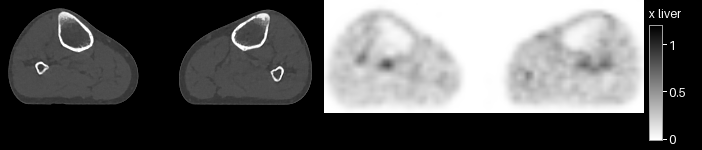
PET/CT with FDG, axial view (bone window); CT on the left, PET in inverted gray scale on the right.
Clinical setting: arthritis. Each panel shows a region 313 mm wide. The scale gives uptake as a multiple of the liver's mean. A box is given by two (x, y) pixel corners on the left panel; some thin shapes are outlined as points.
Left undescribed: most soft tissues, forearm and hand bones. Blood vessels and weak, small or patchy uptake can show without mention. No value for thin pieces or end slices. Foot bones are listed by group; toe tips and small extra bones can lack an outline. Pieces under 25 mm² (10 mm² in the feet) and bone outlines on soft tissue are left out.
The slice passes through the lower legs.
[{"structure": "left fibula", "location": "(270, 65)-(283, 81)"}, {"structure": "right fibula", "location": "(35, 61)-(48, 74)"}, {"structure": "left tibia", "location": "(232, 12)-(269, 51)", "uptake": "mean uptake 0.1 times the liver's"}, {"structure": "right tibia", "location": "(57, 10)-(93, 52)", "uptake": "mean uptake 0.1 times the liver's"}]